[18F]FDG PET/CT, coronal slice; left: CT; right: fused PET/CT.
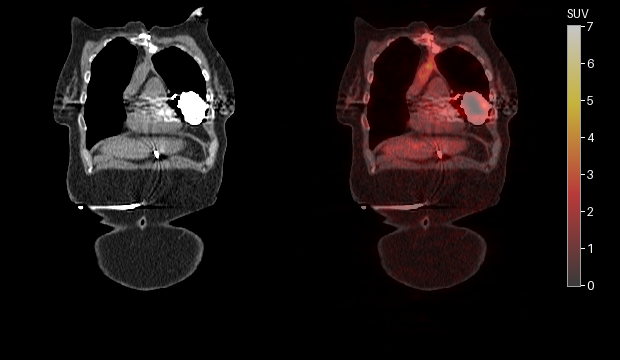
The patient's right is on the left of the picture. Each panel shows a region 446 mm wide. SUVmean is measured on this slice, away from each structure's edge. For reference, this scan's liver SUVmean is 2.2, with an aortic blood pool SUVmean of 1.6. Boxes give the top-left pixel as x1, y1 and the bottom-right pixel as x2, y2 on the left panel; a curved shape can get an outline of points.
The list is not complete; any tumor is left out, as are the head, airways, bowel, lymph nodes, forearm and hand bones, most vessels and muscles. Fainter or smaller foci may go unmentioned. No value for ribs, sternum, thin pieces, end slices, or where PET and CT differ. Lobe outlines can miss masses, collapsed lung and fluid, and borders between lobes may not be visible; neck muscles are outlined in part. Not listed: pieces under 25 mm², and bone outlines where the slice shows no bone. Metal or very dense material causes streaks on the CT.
The plane lies in the front part of the trunk.
| Structure | Location | Uptake |
|---|---|---|
| liver | x1=100 y1=137 x2=153 y2=158 and x1=156 y1=139 x2=182 y2=153 | - |
| right middle lobe | x1=84 y1=82 x2=126 y2=147 | SUVmean 0.3, well below the liver |
| left upper lobe | x1=153 y1=47 x2=205 y2=98 | SUVmean 0.3, well below the liver |
| right upper lobe | x1=87 y1=37 x2=136 y2=89 | SUVmean 0.3, well below the liver |
| myocardium | x1=187 y1=92 x2=197 y2=96 | - |
| right atrium | x1=122 y1=81 x2=136 y2=98 | SUVmean 1.6, below the liver |
| left ventricle | x1=187 y1=97 x2=194 y2=104 | - |
| right ventricle | x1=126 y1=79 x2=178 y2=130 | SUVmean 1.6, below the liver |
| right ribs | x1=104 y1=39 x2=110 y2=44 and x1=89 y1=54 x2=94 y2=61 and x1=84 y1=71 x2=89 y2=81 and x1=80 y1=94 x2=84 y2=102 and x1=78 y1=116 x2=84 y2=126 | - |
| left ribs | x1=195 y1=58 x2=199 y2=63 and x1=202 y1=69 x2=208 y2=80 and x1=206 y1=90 x2=211 y2=100 | - |
A focus of increased uptake lies in the chest, near the midline, at x1=142 y1=60 x2=149 y2=68; peak SUV 3.7 in this picture.